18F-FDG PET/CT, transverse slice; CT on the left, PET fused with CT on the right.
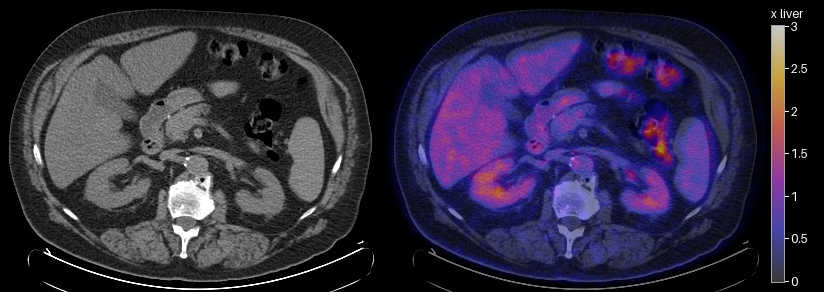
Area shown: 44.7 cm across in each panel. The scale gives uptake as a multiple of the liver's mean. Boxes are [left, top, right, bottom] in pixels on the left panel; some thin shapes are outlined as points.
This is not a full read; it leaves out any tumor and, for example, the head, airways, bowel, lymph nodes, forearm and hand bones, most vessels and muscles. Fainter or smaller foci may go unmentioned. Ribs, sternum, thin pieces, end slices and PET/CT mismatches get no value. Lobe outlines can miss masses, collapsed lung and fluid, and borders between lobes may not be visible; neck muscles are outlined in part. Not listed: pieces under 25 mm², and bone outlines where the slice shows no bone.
Abdominal level.
Structures:
Gallbladder: [96, 83, 133, 118]; mean uptake 0.7 times the liver's
Left kidney: [235, 168, 284, 213]; mean uptake 1.2 times the liver's
Right kidney: [85, 159, 149, 208]; mean uptake 1.4 times the liver's
Liver: [44, 32, 197, 188]; here 1.0 times the whole liver's mean
Pancreas: [166, 104, 209, 140] and [246, 139, 258, 151]; mean uptake 0.8 times the liver's
Spleen: [289, 116, 323, 200]; mean uptake 0.8 times the liver's
Stomach: [164, 88, 200, 109]; mean uptake 1.0 times the liver's
Aorta: [186, 155, 208, 176]; mean uptake 0.9 times the liver's
Inferior vena cava: [160, 148, 179, 159]
Portal and splenic vein: [184, 118, 204, 129]
Left deep back muscles: [190, 233, 262, 265]; mean uptake 0.3 times the liver's
Right deep back muscles: [106, 231, 178, 261]; mean uptake 0.3 times the liver's
Left psoas: [214, 195, 223, 221]
Right psoas: [157, 196, 165, 219]
Vertebra: [168, 186, 209, 219] and outline 174,227 179,227 184,232 192,229 197,230 197,233 187,240 185,257 180,256 182,251 182,238 174,231
Right ribs: [34, 145, 40, 163] and [63, 208, 76, 219]
Left ribs: [333, 156, 341, 172] and [301, 207, 315, 218]
Further areas of uptake in the abdomen or pelvis: [272, 143, 278, 152]; peak uptake 2.5 times the liver's mean.